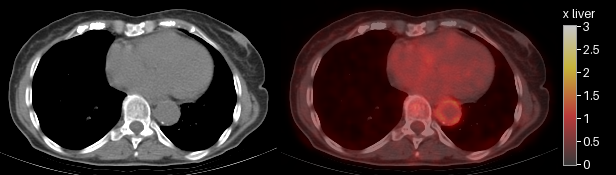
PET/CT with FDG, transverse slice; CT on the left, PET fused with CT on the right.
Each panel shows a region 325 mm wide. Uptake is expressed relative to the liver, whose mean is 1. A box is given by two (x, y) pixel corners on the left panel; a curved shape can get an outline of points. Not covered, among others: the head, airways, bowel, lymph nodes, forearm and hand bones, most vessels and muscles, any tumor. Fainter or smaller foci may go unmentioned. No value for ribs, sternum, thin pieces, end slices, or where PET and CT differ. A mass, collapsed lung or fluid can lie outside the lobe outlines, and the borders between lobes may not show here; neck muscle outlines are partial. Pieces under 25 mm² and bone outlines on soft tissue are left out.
The slice passes through the chest.
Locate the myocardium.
Outline (194, 46) (210, 57) (211, 77) (197, 94) (180, 98) (174, 92) (190, 89) (201, 78) (202, 58) (196, 53) (188, 53) (175, 61) (165, 61) (158, 57).
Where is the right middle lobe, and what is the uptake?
At (50, 30)-(111, 74); mean uptake 0.3 times the liver's.
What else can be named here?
Vertebrae (parts of two levels): (112, 96)-(152, 140) and (132, 138)-(140, 146); mean uptake 0.9 times the liver's
Right lower lobe: (32, 51)-(124, 148); mean uptake 0.3 times the liver's
Right atrium: (105, 43)-(142, 84); mean uptake 0.7 times the liver's
Left deep back muscles: (139, 140)-(174, 157); mean uptake 0.3 times the liver's
Right ribs: (69, 32)-(75, 36) and (30, 59)-(38, 76) and (26, 88)-(31, 105) and (31, 112)-(39, 129) and (84, 129)-(117, 152) and (44, 137)-(62, 152)
Left ribs: (197, 32)-(216, 47) and (234, 77)-(240, 95) and (233, 105)-(239, 120) and (151, 122)-(171, 145) and (219, 129)-(229, 145) and (186, 151)-(206, 158)
Left lower lobe: (161, 78)-(236, 150); mean uptake 0.3 times the liver's
Left atrium: (130, 73)-(172, 94); mean uptake 0.7 times the liver's
Right ventricle: (136, 32)-(193, 59); mean uptake 0.7 times the liver's
Left ventricle: (152, 54)-(202, 91); mean uptake 0.7 times the liver's
Sternum: (125, 24)-(144, 35)
Aorta: (156, 101)-(179, 125); mean uptake 0.9 times the liver's
Left upper lobe: outline (198, 38) (213, 47) (223, 57) (232, 77) (215, 78) (214, 54)
Right deep back muscles: (101, 139)-(131, 156); mean uptake 0.3 times the liver's